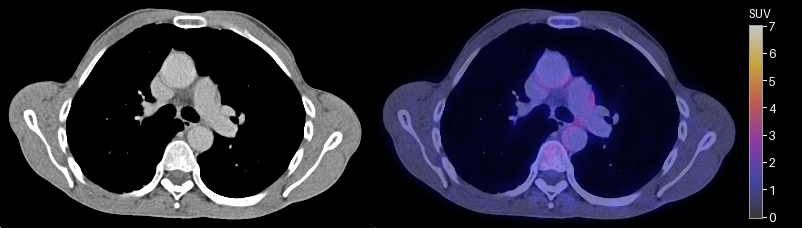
[18F]FDG PET/CT, axial view; CT on the left, PET fused with CT on the right.
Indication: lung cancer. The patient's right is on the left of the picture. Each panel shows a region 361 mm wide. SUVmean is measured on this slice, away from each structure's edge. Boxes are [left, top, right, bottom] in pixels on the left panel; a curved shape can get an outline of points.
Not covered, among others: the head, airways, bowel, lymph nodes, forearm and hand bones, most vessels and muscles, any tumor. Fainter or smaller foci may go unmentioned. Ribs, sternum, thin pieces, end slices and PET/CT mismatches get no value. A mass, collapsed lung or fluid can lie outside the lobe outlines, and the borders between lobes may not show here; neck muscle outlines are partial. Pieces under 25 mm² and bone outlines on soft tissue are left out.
Chest.
[{"structure": "lower lobe of the left lung", "location": "[197, 134, 296, 197]", "uptake": "mean SUV 0.4"}, {"structure": "lower lobe of the right lung", "location": "outline 173,119 178,119 182,127 162,150 152,178 138,189 116,192 136,184 153,166 163,128"}, {"structure": "upper lobe of the left lung", "location": "[176, 28, 304, 147]", "uptake": "mean SUV 0.4"}, {"structure": "upper lobe of the right lung", "location": "[66, 24, 182, 190]", "uptake": "mean SUV 0.4"}, {"structure": "aorta", "location": "[162, 53, 196, 87] and [188, 127, 213, 152]", "uptake": "mean SUV 1.4"}, {"structure": "pulmonary artery", "location": "[193, 78, 235, 135]", "uptake": "mean SUV 1.6"}, {"structure": "left paraspinal muscles", "location": "[182, 191, 210, 210]", "uptake": "mean SUV 1.1"}, {"structure": "right paraspinal muscles", "location": "[145, 190, 172, 209]", "uptake": "mean SUV 1.0"}, {"structure": "left scapula", "location": "outline 334,132 341,134 341,138 337,139 338,143 328,149 314,169 284,195 285,191 315,164 326,141"}, {"structure": "right scapula", "location": "outline 28,109 34,113 37,126 54,160 66,168 71,185 64,173 52,161 43,140 27,124 24,113"}, {"structure": "sternum", "location": "[174, 16, 204, 27]"}, {"structure": "vertebra", "location": "[160, 141, 196, 170] and [162, 181, 192, 198]", "uptake": "mean SUV 1.8"}, {"structure": "right ribs", "location": "[79, 51, 102, 86] and [60, 101, 70, 121] and [59, 128, 67, 150] and [70, 159, 84, 183] and [133, 166, 162, 196]"}, {"structure": "left ribs", "location": "[245, 36, 290, 77] and [302, 98, 313, 117] and [304, 124, 312, 140] and [288, 150, 301, 175] and outline 198,168 201,181 215,197 216,194 233,199 253,198 259,194 261,197 250,204 215,201 194,181 193,174"}]